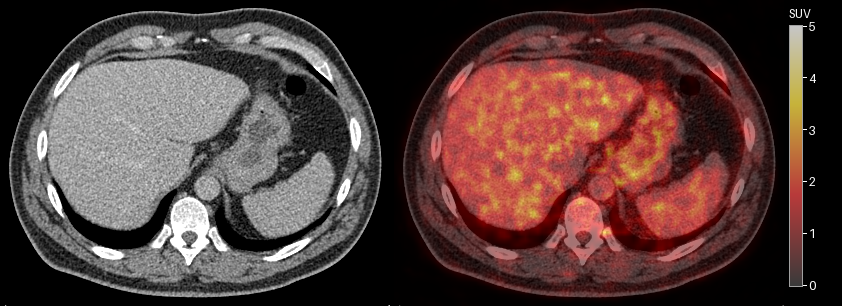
[18F]FDG PET/CT, axial view; left: CT; right: fused PET/CT.
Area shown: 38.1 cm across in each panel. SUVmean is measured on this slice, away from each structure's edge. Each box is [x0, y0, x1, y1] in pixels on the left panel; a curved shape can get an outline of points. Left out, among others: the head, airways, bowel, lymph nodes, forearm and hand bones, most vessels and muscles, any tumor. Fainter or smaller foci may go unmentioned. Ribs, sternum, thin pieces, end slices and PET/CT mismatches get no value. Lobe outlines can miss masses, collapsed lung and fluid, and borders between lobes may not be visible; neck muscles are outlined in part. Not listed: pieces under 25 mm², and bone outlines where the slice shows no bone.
Lower chest and upper abdomen.
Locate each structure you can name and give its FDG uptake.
| Structure | Location | Uptake |
|---|---|---|
| liver | [48, 59, 249, 227] | SUVmean 2.0 |
| left lower lobe | outline 328,210 326,218 301,235 264,249 234,246 222,235 216,220 218,213 233,234 265,246 267,242 273,244 308,229 | - |
| right lower lobe | outline 59,190 74,213 94,226 123,233 144,227 155,216 162,200 174,192 159,227 145,242 131,247 109,247 93,241 74,226 63,207 | SUVmean 0.8, below the liver |
| left upper lobe | [310, 66, 332, 89] | - |
| spleen | [242, 153, 333, 235] | SUVmean 1.8, similar to the liver |
| stomach | [213, 96, 290, 192] | SUVmean 2.1, similar to the liver |
| aorta | [194, 176, 219, 199] | SUVmean 1.4, below the liver |
| inferior vena cava | [162, 163, 176, 175] | - |
| left deep back muscles | [194, 253, 247, 278] | SUVmean 0.7 |
| right deep back muscles | [128, 251, 184, 278] | SUVmean 0.5 |
| vertebrae (parts of two levels) | [171, 197, 209, 246] and [174, 245, 204, 264] | SUVmean 1.9 |
| right ribs | [54, 63, 78, 96] and [39, 131, 45, 159] and [48, 186, 62, 216] and [151, 225, 171, 247] and [94, 248, 122, 258] | - |
| left ribs | [313, 63, 332, 81] and [350, 119, 359, 150] and [337, 179, 349, 205] and [208, 228, 228, 250] and [263, 239, 307, 261] | - |